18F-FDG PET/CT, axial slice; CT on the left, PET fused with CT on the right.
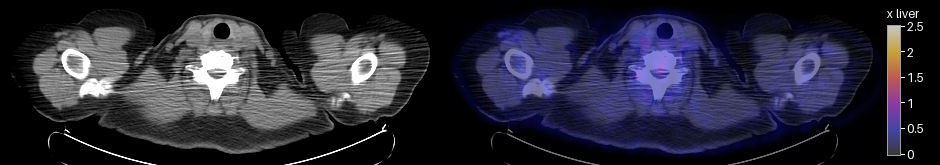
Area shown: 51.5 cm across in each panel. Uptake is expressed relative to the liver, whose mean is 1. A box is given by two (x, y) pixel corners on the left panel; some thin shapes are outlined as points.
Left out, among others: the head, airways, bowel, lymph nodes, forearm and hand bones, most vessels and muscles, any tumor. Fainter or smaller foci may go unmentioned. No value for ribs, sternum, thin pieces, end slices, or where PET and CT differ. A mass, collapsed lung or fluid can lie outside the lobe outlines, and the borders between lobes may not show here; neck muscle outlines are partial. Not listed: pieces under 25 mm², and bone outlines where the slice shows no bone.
Level of the lower cervical spine.
Right lobe of the thyroid: (203, 28)-(210, 40). Left paraspinal muscles (part), (221, 87)-(242, 111), about 0.4 x liver. The right paraspinal muscles (part) are at (185, 83)-(207, 108), about 0.5 x liver. The right clavicle is at (100, 80)-(109, 93). Left humerus, (351, 53)-(377, 83), about 0.3 x liver. Right humerus, (61, 49)-(89, 79), about 0.4 x liver. Right scapula: (80, 78)-(99, 95). Cervical vertebrae (parts of two levels): (203, 51)-(239, 63) and outline (202, 57) (210, 62) (231, 62) (231, 67) (245, 70) (236, 81) (229, 82) (222, 88) (217, 99) (213, 99) (209, 86) (194, 79) (193, 72) (186, 68) (187, 65) (201, 68).